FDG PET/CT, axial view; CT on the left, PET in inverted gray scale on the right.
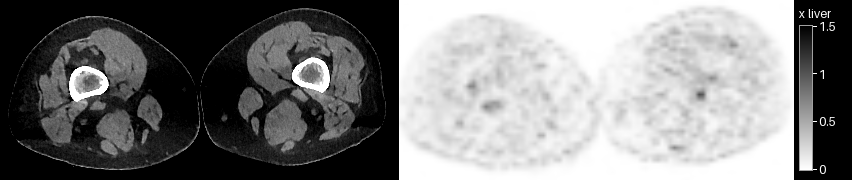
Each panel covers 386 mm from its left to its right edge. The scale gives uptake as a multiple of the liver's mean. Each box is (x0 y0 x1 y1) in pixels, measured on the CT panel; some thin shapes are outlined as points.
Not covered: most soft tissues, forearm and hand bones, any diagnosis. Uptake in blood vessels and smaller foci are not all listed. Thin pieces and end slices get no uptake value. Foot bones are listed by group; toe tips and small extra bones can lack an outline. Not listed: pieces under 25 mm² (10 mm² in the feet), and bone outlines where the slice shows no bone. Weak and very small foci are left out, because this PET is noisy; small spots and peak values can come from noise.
Thighs.
Left femur, (292 56 330 92), mean uptake 0.3 times the liver's. Right femur, (69 66 108 100), mean uptake 0.3 times the liver's.